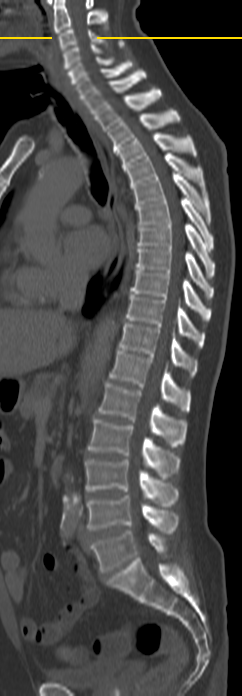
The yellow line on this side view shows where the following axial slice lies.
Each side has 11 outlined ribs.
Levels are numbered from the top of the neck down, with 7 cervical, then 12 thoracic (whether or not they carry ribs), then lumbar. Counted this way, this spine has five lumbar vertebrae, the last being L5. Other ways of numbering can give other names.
Level: C3.
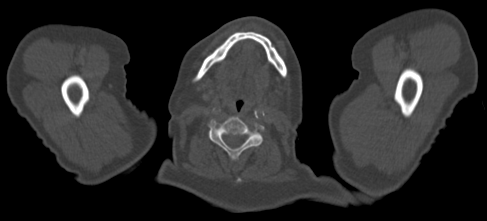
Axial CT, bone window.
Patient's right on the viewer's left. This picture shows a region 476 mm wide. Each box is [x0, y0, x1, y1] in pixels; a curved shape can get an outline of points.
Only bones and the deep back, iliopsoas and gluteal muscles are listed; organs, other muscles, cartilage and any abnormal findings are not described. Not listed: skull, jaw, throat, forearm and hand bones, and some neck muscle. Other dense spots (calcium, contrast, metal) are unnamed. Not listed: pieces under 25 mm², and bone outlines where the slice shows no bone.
C3 vertebra: [209, 117, 263, 159]. Left humerus: [394, 67, 422, 117]. Right humerus at [61, 75, 89, 117].